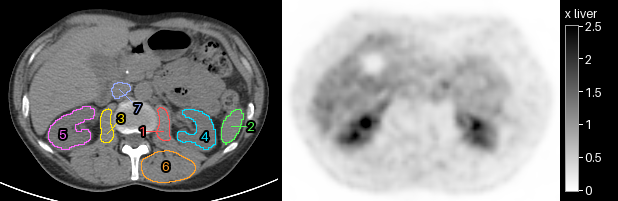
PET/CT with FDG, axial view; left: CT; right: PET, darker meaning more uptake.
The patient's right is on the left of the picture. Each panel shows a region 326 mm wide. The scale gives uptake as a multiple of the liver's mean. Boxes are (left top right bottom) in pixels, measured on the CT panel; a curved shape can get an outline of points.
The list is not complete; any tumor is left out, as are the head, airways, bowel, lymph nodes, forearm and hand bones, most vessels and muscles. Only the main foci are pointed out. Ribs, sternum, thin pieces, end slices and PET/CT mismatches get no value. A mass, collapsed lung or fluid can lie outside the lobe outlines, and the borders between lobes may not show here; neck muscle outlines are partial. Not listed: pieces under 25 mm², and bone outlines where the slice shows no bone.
The slice passes through the abdomen.
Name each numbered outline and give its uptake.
1: left psoas, mean uptake 0.3 times the liver's
2: spleen
3: right psoas, mean uptake 0.4 times the liver's
4: left kidney, mean uptake 1.4 times the liver's
5: right kidney, mean uptake 1.5 times the liver's
6: left deep back muscles, mean uptake 0.4 times the liver's
7: inferior vena cava, mean uptake 0.9 times the liver's
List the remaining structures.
Gallbladder: (89 51 111 76); mean uptake 0.5 times the liver's
Liver: (30 24 152 133); here 0.9 times the whole liver's mean
Pancreas: (112 56 149 80); mean uptake 0.8 times the liver's
Stomach: (143 29 190 59); mean uptake 0.3 times the liver's
Aorta: (134 82 152 99); mean uptake 0.8 times the liver's
Right deep back muscles: (72 152 129 182); mean uptake 0.4 times the liver's
Vertebra: (122 130 145 133) and outline 124,146 134,150 140,146 145,146 147,149 138,157 136,179 131,178 133,171 131,158 122,150
Right ribs: (22 97 27 116) and (39 142 51 151)
Left ribs: (248 105 253 119) and (225 143 236 152)
On PET there is increased uptake at (190 121 198 130), in or next to the left kidney (peak above 2.5 times the liver's mean, the top of the scale). On PET there is increased uptake at (67 130 77 140) and (77 116 89 129), in or next to the right kidney (brightest of these: peak above 2.5 times the liver's mean, the top of the scale).